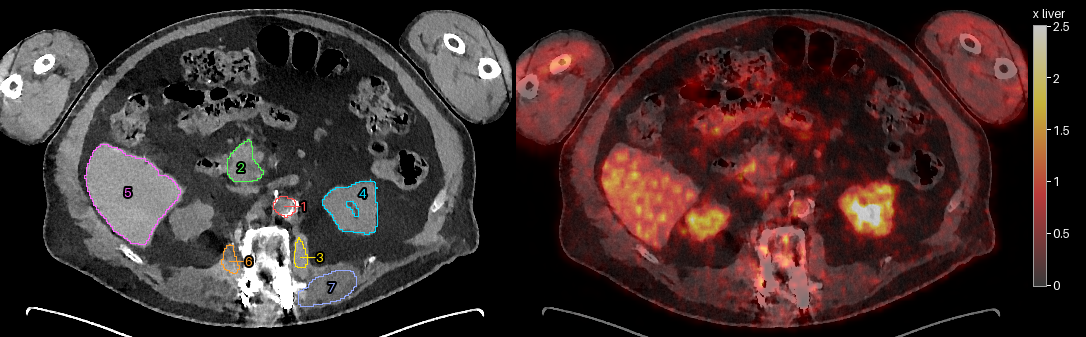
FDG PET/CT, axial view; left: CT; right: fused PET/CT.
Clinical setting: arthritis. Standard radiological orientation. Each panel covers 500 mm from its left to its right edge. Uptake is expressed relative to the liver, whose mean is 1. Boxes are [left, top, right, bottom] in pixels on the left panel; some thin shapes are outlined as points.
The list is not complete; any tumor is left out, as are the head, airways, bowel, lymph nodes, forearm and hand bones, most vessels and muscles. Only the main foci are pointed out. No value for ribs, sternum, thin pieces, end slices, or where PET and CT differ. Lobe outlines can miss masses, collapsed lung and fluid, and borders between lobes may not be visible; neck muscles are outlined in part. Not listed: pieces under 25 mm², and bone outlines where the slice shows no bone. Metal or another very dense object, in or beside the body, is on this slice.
The slice passes through the abdomen.
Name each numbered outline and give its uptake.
1: aorta, mean uptake 1.0 times the liver's
2: pancreas, mean uptake 0.7 times the liver's
3: left psoas, mean uptake 0.5 times the liver's
4: left kidney, mean uptake 1.8 times the liver's
5: liver, here 1.1 times the whole liver's mean
6: right psoas, mean uptake 0.6 times the liver's
7: left deep back muscles, mean uptake 0.3 times the liver's
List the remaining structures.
Right kidney: [169, 202, 212, 238]; mean uptake 1.5 times the liver's
Inferior vena cava: [238, 186, 257, 194]
Right deep back muscles: [169, 279, 257, 315]; mean uptake 0.3 times the liver's
Vertebra: [244, 227, 289, 271] and [272, 275, 280, 286] and [250, 278, 261, 287] and [229, 279, 244, 284] and [288, 279, 306, 287]; mean uptake 0.8 times the liver's
Right rib: [123, 247, 142, 264]
Left rib: [429, 199, 442, 212]
Increased uptake in or close to the left kidney lies at [334, 200, 365, 226]; peak above 2.5 times the liver's mean, the top of the scale.